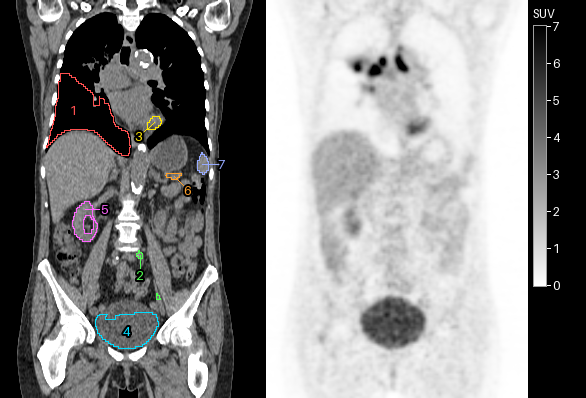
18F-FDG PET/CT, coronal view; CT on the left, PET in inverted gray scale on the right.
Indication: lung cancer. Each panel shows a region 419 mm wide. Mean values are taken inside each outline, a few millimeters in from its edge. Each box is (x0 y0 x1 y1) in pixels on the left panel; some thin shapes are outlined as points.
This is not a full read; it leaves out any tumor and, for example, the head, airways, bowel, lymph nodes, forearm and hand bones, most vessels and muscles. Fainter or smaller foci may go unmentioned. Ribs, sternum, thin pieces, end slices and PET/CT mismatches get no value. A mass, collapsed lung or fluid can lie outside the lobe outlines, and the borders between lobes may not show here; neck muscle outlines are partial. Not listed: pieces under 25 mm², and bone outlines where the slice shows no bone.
The plane lies in the middle of the trunk.
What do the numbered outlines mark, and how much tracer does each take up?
1: right lower lobe, SUVmean about 0.4
2: left iliac artery
3: myocardium, peak SUV 4.9 in this picture
4: urinary bladder, peak SUV 6.2 in this picture
5: right kidney, SUVmean about 2.1
6: pancreas
7: spleen, SUVmean about 1.5
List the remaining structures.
Left adrenal gland: (149 167 158 181)
Right adrenal gland: (107 165 117 181)
Liver: (44 131 114 222); SUVmean about 2.3
Left lower lobe: (147 77 208 151); SUVmean about 0.4
Right middle lobe: outline 69,71 75,71 83,77 88,77 89,79 97,81 92,83 93,93 83,83 79,82 75,76 72,76
Left upper lobe: (135 13 202 97); SUVmean about 0.3
Right upper lobe: (60 13 122 80); SUVmean about 0.4
Stomach: (150 135 186 172); SUVmean about 1.0
Left atrium: (111 90 149 123); SUVmean about 1.7
Aorta: (131 145 146 189) and (136 53 151 65); SUVmean about 1.9
Right iliac artery: (110 257 118 266) and (91 282 97 294)
Left external iliac vein: (157 300 164 314)
Left iliac vein: (126 252 134 260)
Right common iliac vein: (110 250 117 258)
Right external iliac vein: (88 295 93 305)
Pulmonary artery: (101 75 127 87) and (142 68 165 87); SUVmean about 1.7
Left gluteus medius: (208 283 220 333); SUVmean about 0.7
Right gluteus medius: (30 276 43 343); SUVmean about 0.7
Left gluteus minimus: (197 289 209 333); SUVmean about 0.7
Right gluteus minimus: (44 282 56 333); SUVmean about 0.7
Left iliopsoas: outline 147,229 151,231 164,257 173,293 182,287 189,287 201,276 198,286 174,313 166,311 164,300 154,281 149,252 147,251; SUVmean about 0.8
Right iliopsoas: outline 107,222 109,223 109,232 100,271 83,309 79,309 58,284 53,270 79,289 82,284 82,270 91,248; SUVmean about 0.9
Left ilium and acetabulum: outline 208,265 212,265 215,268 216,277 202,291 189,326 177,326 172,330 170,337 168,336 167,343 160,343 157,339 159,330 166,322 166,319 177,312 187,298 193,294 199,286 199,282; SUVmean about 1.0
Left pubic bone: (129 347 145 359); SUVmean about 1.1
Right ilium and acetabulum: outline 43,259 47,259 57,284 92,327 94,337 90,343 87,341 88,334 85,331 84,333 78,326 75,324 64,326 60,322 60,310 52,287 38,267; SUVmean about 1.1
Right pubic bone: (108 347 121 359)
Left clavicle: (177 6 187 16); SUVmean about 0.5
Right clavicle: (81 2 89 10)
Left femur: (188 351 207 397) and (171 327 191 346); SUVmean about 0.8
Right femur: (37 321 84 388); SUVmean about 0.7
Left humerus: (204 0 229 31); SUVmean about 0.5
Right humerus: (38 0 62 22); SUVmean about 0.6
Left scapula: (189 9 196 16) and (205 26 211 31)
Right scapula: (71 2 75 8)
Vertebrae (parts of six levels): (119 0 125 1) and (136 0 145 1) and (107 0 137 14) and (136 0 155 8) and (122 17 139 29) and (118 201 139 219) and (116 223 139 241) and (119 246 137 251); SUVmean about 1.5
Right ribs: (76 19 84 25) and (66 30 72 38) and (60 45 64 52) and (57 60 61 67) and (55 75 59 82) and (52 92 56 104) and (49 113 53 125) and (44 137 47 147) and (41 165 43 175) and (44 203 47 206)
Left ribs: (140 15 143 18) and (171 17 181 25) and (188 32 193 38) and (197 49 202 55) and (200 64 205 72) and (204 81 207 89) and (205 99 208 110) and (204 118 208 129) and (208 139 210 149) and (210 167 212 177)
Increased uptake in or close to the urinary bladder lies at (96 298 157 346); peak SUV 6.2 in this picture.
Focal uptake in the chest, near the midline, next to the aorta, at (128 47 142 72): peak over SUV 7, where the scale ends. Focal uptake in the chest, right of the midline, next to the pulmonary artery, at (101 56 121 76): peak over SUV 7, where the scale ends. There is a focus of increased uptake in the right lung field, in or next to the right upper lobe (peak over SUV 7, where the scale ends), at (85 58 100 72). Focal uptake in the chest, right of the midline, next to the pulmonary artery, at (103 88 107 91): peak SUV 4.5 in this picture.